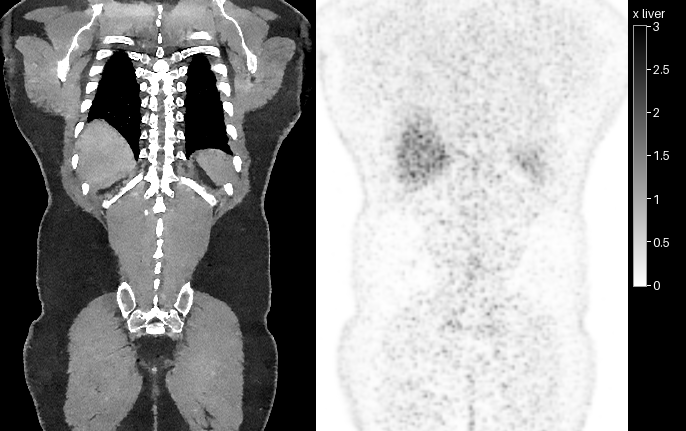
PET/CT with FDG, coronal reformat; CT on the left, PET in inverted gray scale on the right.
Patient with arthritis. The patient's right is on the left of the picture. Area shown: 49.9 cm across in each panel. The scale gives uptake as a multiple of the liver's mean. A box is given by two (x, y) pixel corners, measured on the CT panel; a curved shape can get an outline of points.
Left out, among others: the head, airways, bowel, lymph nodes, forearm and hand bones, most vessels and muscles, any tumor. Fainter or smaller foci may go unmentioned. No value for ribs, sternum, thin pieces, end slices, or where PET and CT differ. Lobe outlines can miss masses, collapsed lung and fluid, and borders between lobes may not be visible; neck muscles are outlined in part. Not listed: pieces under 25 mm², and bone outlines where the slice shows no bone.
The plane lies in the back part of the trunk.
Liver (77, 120)-(134, 188): mean uptake on this slice 1.1 times the whole liver's mean. The lower lobe of the left lung is at (184, 52)-(229, 155), about 0.3 x liver. The lower lobe of the right lung is at (88, 57)-(139, 158), about 0.3 x liver. The upper lobe of the right lung is at (105, 50)-(127, 66). The spleen is at (196, 149)-(233, 184), about 0.8 x liver. Left paraspinal muscles (159, 186)-(209, 309) and (162, 10)-(182, 55): about 0.3 x liver. The right paraspinal muscles are at (108, 199)-(156, 310) and (135, 11)-(156, 58), about 0.3 x liver. Left gluteus maximus (168, 294)-(238, 430): about 0.2 x liver. The right gluteus maximus is at (68, 294)-(139, 430), about 0.2 x liver. Left iliac bone, (175, 282)-(192, 315), about 0.3 x liver. Right iliac bone, (117, 281)-(134, 315), about 0.3 x liver. Sacrum and coccyx, (127, 295)-(182, 333) and (152, 367)-(155, 370), about 0.4 x liver. The left scapula is at outline (215, 0) (223, 0) (223, 11) (235, 20) (235, 23) (239, 27) (239, 30) (242, 32) (244, 44) (249, 51) (256, 56) (256, 68) (254, 69) (254, 71) (250, 71) (248, 68) (247, 54) (243, 46) (243, 39) (239, 34) (238, 27) (232, 19) (227, 18) (222, 13) (218, 2), about 0.3 x liver. Right scapula, outline (94, 4) (100, 4) (100, 9) (93, 17) (92, 23) (88, 28) (78, 32) (76, 44) (68, 54) (68, 68) (64, 79) (61, 79) (58, 76) (58, 61) (62, 60) (66, 55) (80, 27) (88, 24) (91, 20), about 0.4 x liver. The vertebrae (parts of 17 levels) are at (158, 5)-(160, 11) and (156, 20)-(159, 25) and (158, 34)-(160, 41) and (156, 46)-(163, 55) and (172, 51)-(181, 60) and (140, 54)-(148, 61) and (152, 59)-(167, 69) and (142, 69)-(179, 84) and (146, 84)-(157, 94) and (163, 84)-(176, 98) and (147, 96)-(156, 109) and (164, 96)-(174, 110) and (166, 111)-(174, 126) and (147, 114)-(156, 126) and (165, 127)-(178, 144) and (147, 129)-(157, 143) and (147, 144)-(156, 161) and (164, 144)-(173, 163) and (144, 165)-(177, 194) and (144, 187)-(150, 196) and (168, 189)-(173, 195) and (154, 196)-(165, 210) and (156, 219)-(162, 234) and (154, 239)-(162, 255) and (154, 262)-(160, 271) and (154, 279)-(158, 288), about 0.5 x liver. Right ribs: (104, 36)-(132, 43) and (96, 50)-(111, 58) and (127, 51)-(139, 60) and (89, 66)-(100, 75) and (135, 67)-(142, 76) and (86, 82)-(96, 93) and (140, 82)-(146, 90) and (141, 97)-(147, 106) and (82, 100)-(90, 111) and (142, 114)-(148, 123) and (75, 122)-(82, 136) and (141, 131)-(146, 138) and (140, 149)-(146, 156) and (72, 155)-(76, 168) and outline (138, 174) (141, 174) (141, 179) (131, 188) (124, 191) (106, 208) (102, 205) (104, 200) (112, 199) (119, 193) (122, 187) (125, 187) and (82, 184)-(87, 194). Left ribs: (191, 32)-(209, 39) and (181, 46)-(218, 58) and (214, 64)-(226, 75) and (179, 66)-(186, 75) and (176, 81)-(184, 91) and (219, 82)-(229, 95) and (175, 97)-(182, 105) and (223, 101)-(231, 115) and (175, 111)-(182, 120) and (226, 125)-(235, 138) and (176, 130)-(184, 139) and (176, 152)-(184, 159) and (233, 156)-(240, 171) and outline (183, 177) (192, 180) (207, 194) (212, 195) (215, 203) (211, 205) (196, 190) (183, 183) (181, 180) and (224, 184)-(231, 194).